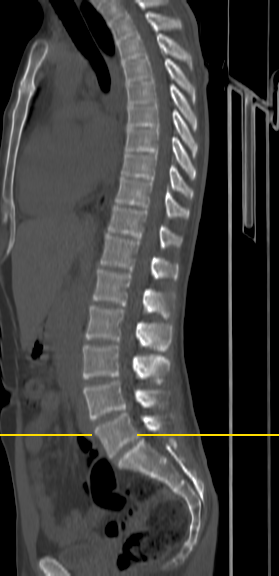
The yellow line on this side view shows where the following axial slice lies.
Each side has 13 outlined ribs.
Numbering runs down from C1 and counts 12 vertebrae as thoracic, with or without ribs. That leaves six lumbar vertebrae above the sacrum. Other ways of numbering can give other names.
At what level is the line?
The line crosses the L6 vertebral body.
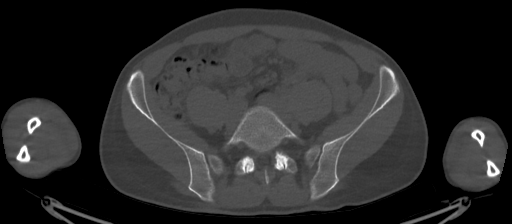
CT, axial slice, bone window.
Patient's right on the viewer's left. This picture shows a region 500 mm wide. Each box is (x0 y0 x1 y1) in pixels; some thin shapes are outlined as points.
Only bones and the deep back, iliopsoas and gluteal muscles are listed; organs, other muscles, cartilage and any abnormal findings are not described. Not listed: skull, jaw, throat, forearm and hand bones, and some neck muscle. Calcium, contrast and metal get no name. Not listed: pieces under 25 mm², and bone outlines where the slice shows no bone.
L6 at (225 107 300 149) and (275 159 283 169) and (246 163 253 172). Left iliac bone: outline 382,65 393,72 398,92 344,144 336,162 337,182 324,195 312,199 310,183 317,171 323,145 345,135 365,118 379,93. Right iliac bone: outline 137,70 142,72 145,99 152,115 176,139 203,153 213,185 210,201 201,199 189,189 189,165 182,149 131,102 126,87. The sacrum is at (208 155 222 173) and (305 146 319 165). Left paraspinal muscles: (272 175 306 204). Right paraspinal muscles at (218 175 261 205). The right gluteus maximus is at (172 183 185 193). Left gluteus medius at outline 396,97 401,101 401,111 386,139 355,169 342,173 340,159 347,145. The right gluteus medius is at outline 124,102 180,153 188,169 185,179 172,174 131,139 123,123. Left psoas muscle at (286 83 329 121). The left iliacus muscle is at outline 375,79 378,90 367,112 343,132 330,138 323,137 323,131 329,125 348,114 361,101. Right psoas muscle at (187 87 227 128). Right iliacus muscle at outline 149,95 163,112 199,137 202,145 186,142 168,130 154,115.